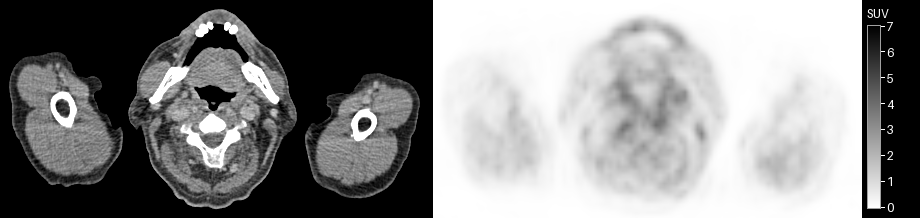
FDG PET/CT, axial view; CT on the left, PET in inverted gray scale on the right.
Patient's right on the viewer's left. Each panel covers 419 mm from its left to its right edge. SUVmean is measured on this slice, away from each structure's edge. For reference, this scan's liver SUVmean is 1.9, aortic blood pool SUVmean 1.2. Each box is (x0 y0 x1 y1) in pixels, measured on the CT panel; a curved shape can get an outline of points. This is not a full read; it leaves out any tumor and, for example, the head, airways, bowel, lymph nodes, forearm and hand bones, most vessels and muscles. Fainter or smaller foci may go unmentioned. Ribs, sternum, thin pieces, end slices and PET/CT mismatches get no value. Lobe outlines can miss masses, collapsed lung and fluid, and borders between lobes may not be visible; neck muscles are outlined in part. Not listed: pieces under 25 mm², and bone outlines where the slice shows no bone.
Level of the upper cervical spine.
Anatomy and uptake:
Left humerus: (351 109 376 141); SUVmean about 0.6
Right humerus: (51 91 76 127); SUVmean about 0.6
Cervical vertebra: (199 115 224 132) and outline 242,121 246,125 235,130 238,139 224,149 221,166 207,165 202,150 191,145 188,142 190,135 181,129 189,126 208,149 215,149 221,145 227,132
Increased uptake at the level of the upper neck, near the midline, next to the spine covers (180 76 253 133) (peak SUV 3.8 in this picture). A focus of increased uptake lies at the level of the upper neck, over 4 cm in front of the spine, near the midline, at (196 24 207 31); peak SUV 3.3 in this picture. There is a focus of increased uptake at the level of the upper neck, far left of the midline (peak SUV 3.3 in this picture), at (264 128 270 139). There is a focus of increased uptake at the level of the upper neck, right of the midline, next to the spine (peak SUV 3.2 in this picture), at (181 132 189 139). At the edge of a vertebra, degenerative change or muscle can take up FDG; infection, inflammation or a tumor can look the same.